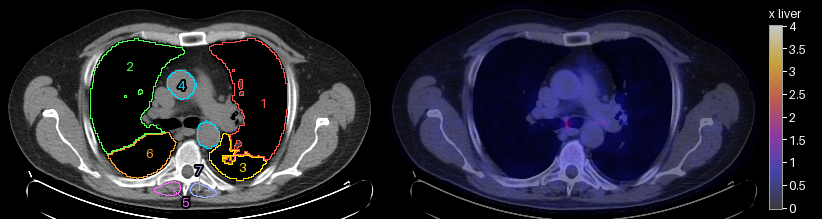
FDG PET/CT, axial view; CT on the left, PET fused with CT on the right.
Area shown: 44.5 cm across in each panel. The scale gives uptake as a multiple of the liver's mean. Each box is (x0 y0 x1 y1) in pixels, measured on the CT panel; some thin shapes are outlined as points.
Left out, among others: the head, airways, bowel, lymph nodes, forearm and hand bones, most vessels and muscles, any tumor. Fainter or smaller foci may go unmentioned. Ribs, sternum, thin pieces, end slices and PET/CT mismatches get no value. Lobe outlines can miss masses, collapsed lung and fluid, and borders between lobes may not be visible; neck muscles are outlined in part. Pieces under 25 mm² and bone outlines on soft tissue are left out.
Thoracic level.
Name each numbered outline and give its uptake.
1: upper lobe of the left lung, about 0.3 x liver
2: upper lobe of the right lung, about 0.2 x liver
3: lower lobe of the left lung, about 0.3 x liver
4: aorta, about 0.6 x liver
5: right paraspinal muscles, about 0.4 x liver
6: lower lobe of the right lung, about 0.3 x liver
7: left paraspinal muscles, about 0.4 x liver
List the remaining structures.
Pulmonary artery: (198 79 230 127) and (156 110 170 116); about 0.7 x liver
Left scapula: outline 318,118 326,118 328,123 317,128 315,143 299,160 297,169 300,174 281,173 267,181 271,174 291,168 313,143
Right scapula: outline 49,109 53,109 57,113 58,129 62,136 76,151 83,162 92,169 96,170 100,176 96,176 78,167 80,163 79,157 61,138 56,128 56,119 43,114 44,111
Sternum: (180 32 207 46)
Vertebrae (parts of two levels): outline 187,142 197,147 198,169 214,185 213,188 198,180 187,182 170,179 157,184 160,178 176,169 175,156 179,148 and (183 182 189 193)
Right ribs: (84 56 98 84) and (85 122 97 155) and outline 172,158 173,167 152,185 125,186 115,181 122,178 150,177 162,170
Left ribs: (286 79 295 134) and outline 202,161 220,180 231,186 231,188 219,188 216,183 202,171 and (252 168 272 185)
Focal uptake in the chest, near the midline, at (181 121 185 126): up to 1.5 x liver.